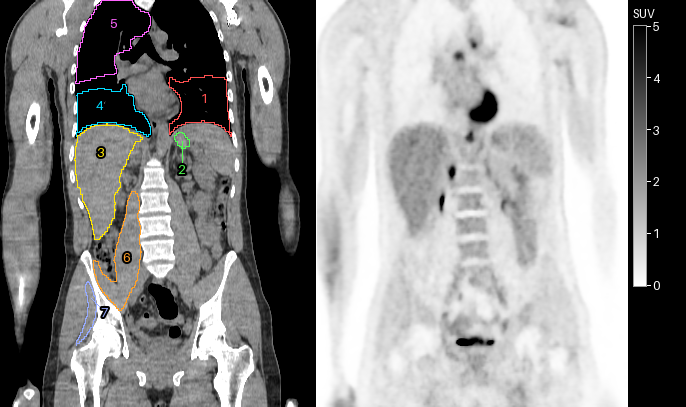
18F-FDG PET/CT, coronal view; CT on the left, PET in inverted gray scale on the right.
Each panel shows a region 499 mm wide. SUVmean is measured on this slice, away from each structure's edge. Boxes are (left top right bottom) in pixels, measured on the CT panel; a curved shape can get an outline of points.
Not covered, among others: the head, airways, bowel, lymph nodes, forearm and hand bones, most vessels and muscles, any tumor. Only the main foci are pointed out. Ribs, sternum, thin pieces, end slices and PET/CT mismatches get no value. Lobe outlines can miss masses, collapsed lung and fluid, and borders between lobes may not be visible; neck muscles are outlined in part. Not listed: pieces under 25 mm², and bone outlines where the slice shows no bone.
The plane lies in the middle of the trunk.
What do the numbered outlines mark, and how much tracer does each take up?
1: left lower lobe, SUVmean 0.4, well below the liver
2: stomach, SUVmean 2.1, similar to the liver
3: liver, SUVmean 2.0
4: right lower lobe, SUVmean 0.5, well below the liver
5: right upper lobe, SUVmean 0.3, well below the liver
6: right iliopsoas, SUVmean 0.6
7: right gluteus minimus, SUVmean 1.1
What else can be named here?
Left adrenal gland: (172 147 178 159)
Urinary bladder: (141 340 147 345)
Left kidney: (193 167 215 210)
Right middle lobe: (75 74 121 94); SUVmean 0.4, well below the liver
Left upper lobe: (152 0 225 81); SUVmean 0.3, well below the liver
Spleen: (179 123 232 174); SUVmean 1.5, below the liver
Myocardium: (172 107 174 110); peak above SUV 5, the top of the scale
Left atrium: (130 74 167 110); SUVmean 1.5, below the liver
Aorta: (157 121 168 153) and (155 32 167 43); SUVmean 1.6, below the liver
Left iliac vein: outline 172,268 178,272 189,291 189,304 184,301 177,284 169,280 167,276; SUVmean 1.6, below the liver
Right iliac vein: outline 141,267 146,270 146,278 142,282 134,302 130,304 129,298 135,287 137,275; SUVmean 1.6, below the liver
Inferior vena cava: (130 142 139 164)
Pulmonary artery: (118 65 143 76) and (162 51 176 60); SUVmean 1.3, below the liver
Left gluteus medius: (227 261 258 341); SUVmean 0.8
Right gluteus medius: (58 263 87 352); SUVmean 0.9
Left gluteus minimus: (221 291 238 343); SUVmean 0.9
Left iliopsoas: outline 169,179 178,189 196,242 198,271 195,280 197,282 201,281 205,275 210,273 219,260 223,260 221,276 213,294 201,304 194,301 189,289 177,271 174,248 175,233 171,225 172,209 168,201; SUVmean 0.6
Left ilium and acetabulum: outline 230,251 235,254 235,259 228,270 220,295 220,320 224,328 223,334 210,332 204,336 199,345 206,354 206,359 199,359 198,357 191,359 194,337 199,322 200,307 216,292 224,273 226,256; SUVmean 1.0
Left inferior pubic (ischiopubic) ramus: (172 370 182 385); SUVmean 1.1
Right ilium and acetabulum: outline 83,251 87,251 89,254 92,273 98,287 120,314 128,351 127,357 123,355 122,346 119,345 118,340 111,332 96,332 93,329 97,320 97,302 90,277 80,259; SUVmean 0.8
Right inferior pubic (ischiopubic) ramus: (136 372 145 385)
Left femur: (199 330 252 406); SUVmean 0.5
Right femur: (71 330 119 406); SUVmean 0.5
Left humerus: (258 67 272 104); SUVmean 0.3
Right humerus: (26 104 39 143); SUVmean 0.3
Left scapula: (218 0 239 25); SUVmean 0.9
Right scapula: outline 62,0 74,1 65,12 65,34 57,36 56,32 58,28 61,28 63,25 64,5; SUVmean 0.5
Vertebrae (parts of 8 levels): (134 0 153 4) and (140 4 150 10) and (147 160 159 164) and (141 168 166 187) and (139 193 169 213) and (139 216 172 236) and (141 240 173 260) and (147 265 171 276); SUVmean 1.6
Right ribs: (94 0 100 6) and (80 21 84 31) and (73 46 77 55) and (71 65 75 74) and (70 84 73 94) and (73 104 76 115) and (72 123 76 136) and (69 147 72 160) and (70 172 73 181) and (78 198 82 208)
Left ribs: (210 12 216 22) and (218 32 222 41) and (224 51 228 60) and (226 72 230 81) and (227 91 231 101) and (229 111 232 122) and (232 133 236 146) and (235 160 238 171) and (230 188 233 195)
On PET there is increased uptake at (140 337 167 345), in or next to the urinary bladder (peak above SUV 5, the top of the scale).
There is a focus of increased uptake in the chest, near the midline (peak above SUV 5, the top of the scale), at (154 119 157 122). A focus of increased uptake lies in the lower chest or upper abdomen, near the midline, next to the aorta, at (152 133 155 139); peak SUV 4.5 in this picture. There is a focus of increased uptake in the chest, near the midline, next to the aorta (peak SUV 4.1 in this picture), at (155 44 159 48). Focal uptake in the chest, near the midline, at (138 53 146 59): peak SUV 4.1 in this picture.
Further areas of uptake in the abdomen or pelvis: (123 195 127 210), (133 167 137 176) and (170 340 176 345); highest among them: peak above SUV 5, the top of the scale.